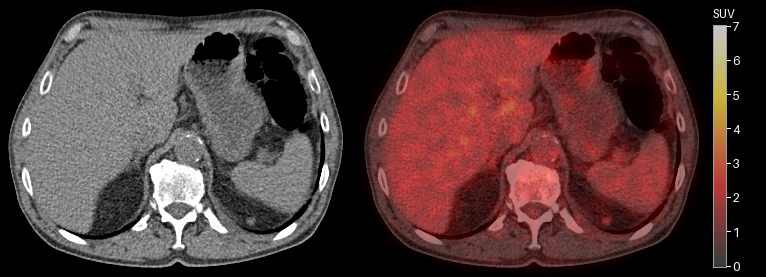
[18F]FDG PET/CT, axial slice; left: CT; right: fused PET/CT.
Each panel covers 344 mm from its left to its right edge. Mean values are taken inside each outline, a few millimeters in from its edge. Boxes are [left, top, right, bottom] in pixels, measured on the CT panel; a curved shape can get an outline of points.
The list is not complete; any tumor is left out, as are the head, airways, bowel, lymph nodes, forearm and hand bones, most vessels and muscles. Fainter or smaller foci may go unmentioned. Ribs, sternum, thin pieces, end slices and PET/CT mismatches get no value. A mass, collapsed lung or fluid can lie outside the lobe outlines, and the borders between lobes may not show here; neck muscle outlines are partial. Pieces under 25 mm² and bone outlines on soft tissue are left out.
Abdomen.
Right adrenal at [125, 151, 144, 170]. Liver, [28, 31, 204, 232], mean SUV 2.1. Spleen [231, 134, 313, 209]: mean SUV 1.8, similar to the liver. Stomach with its contents, [184, 33, 263, 159], mean SUV 1.3, below the liver. Aorta, [174, 136, 203, 161], mean SUV 1.8, similar to the liver. IVC [131, 130, 159, 150]: mean SUV 1.6, below the liver. The left paraspinal muscles are at [185, 225, 250, 256], mean SUV 0.8. Right paraspinal muscles, [105, 227, 172, 255], mean SUV 0.8. Vertebra [150, 160, 204, 207] and outline 160,210 176,220 183,219 190,213 195,214 195,219 187,221 181,230 179,243 183,247 173,246 176,243 176,230 170,221 162,221: mean SUV 2.1. Right ribs: [40, 71, 52, 93] and [23, 117, 30, 135] and [22, 168, 32, 195] and [131, 217, 146, 230] and [59, 230, 84, 243]. Left ribs at [308, 70, 320, 92] and [321, 113, 327, 130] and [319, 163, 327, 189] and [205, 211, 227, 233] and [276, 224, 296, 238].